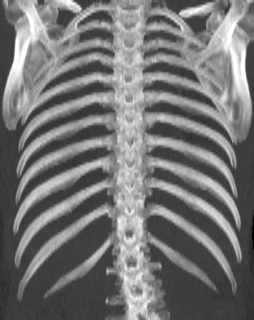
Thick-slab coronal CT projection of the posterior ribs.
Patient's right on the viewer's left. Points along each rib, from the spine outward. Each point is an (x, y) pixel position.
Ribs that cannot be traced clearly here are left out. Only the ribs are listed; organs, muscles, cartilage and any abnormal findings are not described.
Right 1st rib: (103, 5) (80, 16)
Right 2nd rib: (100, 24) (79, 29)
Right 3rd rib: (99, 43) (78, 47)
Right 4th rib: (99, 56) (78, 60) (58, 72)
Right 5th rib: (98, 76) (78, 83) (57, 90)
Right 6th rib: (99, 97) (78, 103) (57, 111)
Right 7th rib: (99, 119) (78, 125) (58, 133)
Right 8th rib: (100, 141) (79, 147) (58, 157)
Right 9th rib: (100, 162) (79, 171) (58, 182)
Right 10th rib: (100, 186) (79, 197) (58, 210)
Right 11th rib: (100, 210) (79, 225) (59, 239)
Right 12th rib: (101, 250) (83, 268) (65, 279)
Left 1st rib: (160, 10) (179, 22)
Left 2nd rib: (158, 26) (179, 32)
Left 3rd rib: (158, 43) (177, 48)
Left 4th rib: (157, 57) (178, 61)
Left 5th rib: (157, 75) (178, 81) (198, 87)
Left 6th rib: (157, 96) (178, 100) (199, 108)
Left 7th rib: (157, 116) (178, 121) (199, 129)
Left 8th rib: (158, 140) (179, 145) (200, 154)
Left 9th rib: (158, 162) (179, 170) (200, 180)
Left 10th rib: (158, 184) (179, 192) (200, 204)
Left 11th rib: (158, 209) (179, 221) (200, 237)
Left 12th rib: (159, 244) (182, 261) (207, 279)